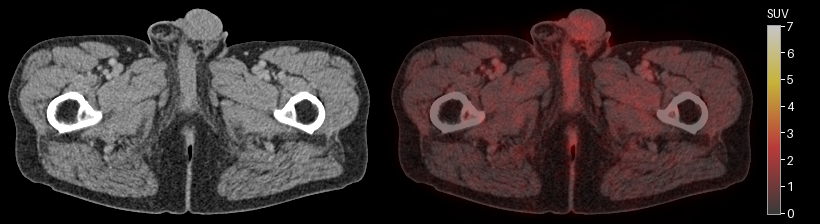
[18F]FDG PET/CT, axial view; left: CT; right: fused PET/CT.
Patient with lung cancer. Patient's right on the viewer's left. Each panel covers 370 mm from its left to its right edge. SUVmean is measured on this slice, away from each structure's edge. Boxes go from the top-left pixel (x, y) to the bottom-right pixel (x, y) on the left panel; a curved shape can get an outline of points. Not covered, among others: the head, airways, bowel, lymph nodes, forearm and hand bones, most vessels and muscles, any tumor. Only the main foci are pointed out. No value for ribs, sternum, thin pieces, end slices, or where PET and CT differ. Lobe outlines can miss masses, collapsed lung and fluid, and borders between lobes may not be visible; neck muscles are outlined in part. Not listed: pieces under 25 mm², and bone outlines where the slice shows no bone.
Upper thighs.
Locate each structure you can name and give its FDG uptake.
Anatomy and uptake:
- Left gluteus maximus: (222, 144) to (338, 197); SUVmean about 0.5
- Right gluteus maximus: (43, 144) to (154, 195); SUVmean about 0.5
- Left femur: (274, 91) to (324, 132); SUVmean about 0.5
- Right femur: (47, 91) to (101, 132); SUVmean about 0.5